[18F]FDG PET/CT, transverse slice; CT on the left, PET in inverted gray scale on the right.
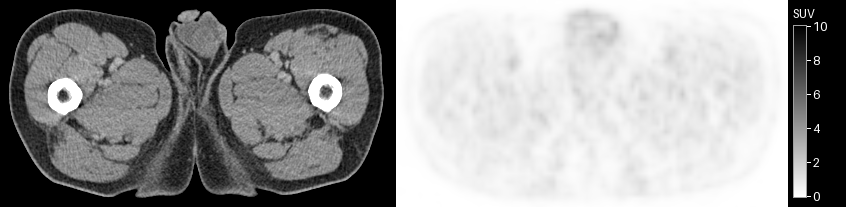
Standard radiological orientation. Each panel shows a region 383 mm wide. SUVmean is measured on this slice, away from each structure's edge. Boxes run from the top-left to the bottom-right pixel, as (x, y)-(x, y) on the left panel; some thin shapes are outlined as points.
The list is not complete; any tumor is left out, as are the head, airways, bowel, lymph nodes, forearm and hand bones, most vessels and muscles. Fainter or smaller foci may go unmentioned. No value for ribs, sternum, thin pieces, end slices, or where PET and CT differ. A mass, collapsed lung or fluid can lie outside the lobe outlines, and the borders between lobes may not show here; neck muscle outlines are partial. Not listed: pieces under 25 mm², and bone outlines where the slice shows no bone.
Upper thighs.
Outlined structures:
Left gluteus maximus: (273, 127)-(336, 177); mean SUV 0.6
Right gluteus maximus: (54, 131)-(122, 179); mean SUV 0.6
Left femur: (308, 73)-(341, 111); mean SUV 0.9
Right femur: (48, 78)-(81, 114); mean SUV 0.7